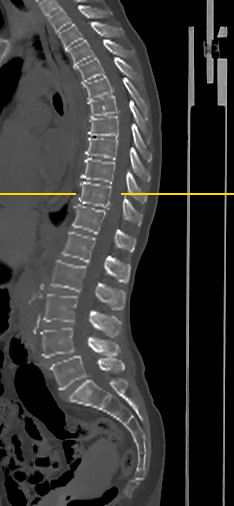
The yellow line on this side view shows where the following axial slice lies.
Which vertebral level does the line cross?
The line crosses the T11 vertebral body.
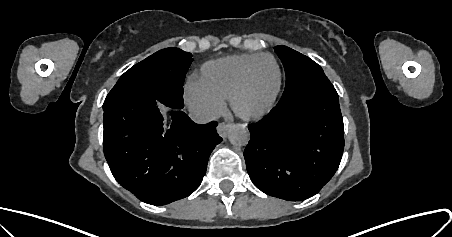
Axial CT, soft-tissue window.
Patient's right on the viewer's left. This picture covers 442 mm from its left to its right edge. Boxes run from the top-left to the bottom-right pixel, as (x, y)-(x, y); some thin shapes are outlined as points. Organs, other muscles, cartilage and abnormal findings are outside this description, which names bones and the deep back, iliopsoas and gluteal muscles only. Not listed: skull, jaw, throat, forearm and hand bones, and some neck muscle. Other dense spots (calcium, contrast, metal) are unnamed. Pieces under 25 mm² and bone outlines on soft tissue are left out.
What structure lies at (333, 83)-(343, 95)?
Left 7th rib.
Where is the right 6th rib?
At (116, 61)-(133, 75).
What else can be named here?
Right deep back muscles: (176, 198)-(224, 217)
Right 7th rib: (98, 89)-(106, 106)
T11 vertebra: (202, 148)-(251, 196)
Right 9th rib: (104, 163)-(118, 186)
Right 11th rib: (188, 177)-(208, 199)
Right humerus: (34, 57)-(53, 76)
Left 11th rib: (244, 175)-(266, 197)
Left humerus: (403, 60)-(422, 78)
Left 6th rib: (308, 53)-(324, 65)
Left deep back muscles: (233, 197)-(284, 217)
Part of T10: (223, 198)-(233, 216)
Left 10th rib: (295, 193)-(318, 208)
Right 8th rib: (99, 124)-(103, 143)
Left 8th rib: (344, 116)-(347, 134)
Right 10th rib: (141, 203)-(164, 212)
Left 9th rib: (338, 152)-(347, 172)